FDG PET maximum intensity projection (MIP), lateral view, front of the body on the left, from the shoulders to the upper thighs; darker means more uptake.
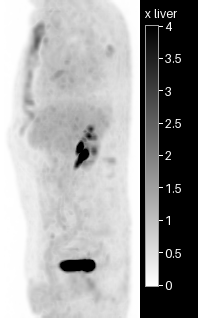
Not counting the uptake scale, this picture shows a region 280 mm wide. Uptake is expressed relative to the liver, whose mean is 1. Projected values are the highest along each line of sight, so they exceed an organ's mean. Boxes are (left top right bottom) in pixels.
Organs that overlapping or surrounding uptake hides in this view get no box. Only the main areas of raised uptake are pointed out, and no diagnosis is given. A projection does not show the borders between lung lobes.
[{"structure": "liver", "location": "(25 93 111 170)", "uptake": "around 1.2 on the scale as projected"}, {"structure": "bladder", "location": "(55 257 95 273)", "uptake": "peak above the display maximum of 4 x liver"}, {"structure": "kidney region", "location": "(72 119 102 178)", "uptake": "peak above the display maximum of 4 x liver"}]
A focus of increased uptake lies at the level of the chest, at (33 34 42 50); up to 2.6 x liver. A focus of increased uptake lies at the level of the chest, at (32 22 44 33); up to 2.0 x liver.